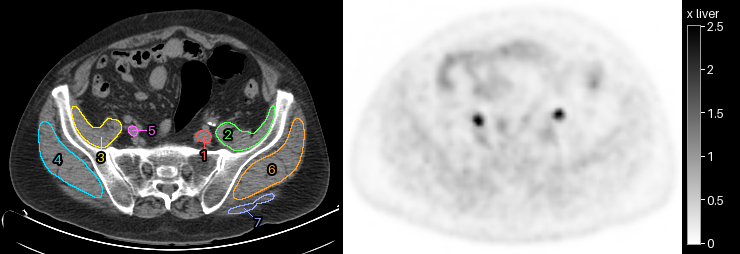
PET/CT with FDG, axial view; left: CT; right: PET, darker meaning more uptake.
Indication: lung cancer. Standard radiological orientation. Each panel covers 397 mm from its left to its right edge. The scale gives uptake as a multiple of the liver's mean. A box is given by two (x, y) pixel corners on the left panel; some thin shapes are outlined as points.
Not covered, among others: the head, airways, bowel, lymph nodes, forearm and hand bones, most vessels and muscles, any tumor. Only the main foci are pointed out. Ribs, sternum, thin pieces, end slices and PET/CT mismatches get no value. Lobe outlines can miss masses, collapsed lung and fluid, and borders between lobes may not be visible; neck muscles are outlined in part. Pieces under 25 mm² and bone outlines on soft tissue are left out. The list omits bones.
Pelvic level.
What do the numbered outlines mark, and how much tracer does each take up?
1: left iliac vein
2: left iliopsoas, mean uptake 0.3 times the liver's
3: right iliopsoas, mean uptake 0.3 times the liver's
4: right gluteus medius, mean uptake 0.3 times the liver's
5: right iliac vein
6: left gluteus medius, mean uptake 0.3 times the liver's
7: left gluteus maximus
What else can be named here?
Left iliac artery: (206, 117)-(216, 126)
Right iliac artery: (124, 115)-(132, 123)
Left deep back muscles: (174, 199)-(198, 217); mean uptake 0.3 times the liver's
Right deep back muscles: (136, 198)-(162, 216); mean uptake 0.3 times the liver's
Right gluteus maximus: outline (61, 187) (87, 196) (108, 212) (104, 212) (100, 208) (63, 193)
Right gluteus minimus: (51, 105)-(68, 143)
There is also increased uptake at (131, 117)-(138, 124) and (213, 112)-(218, 116) (brightest of these: peak over 2.5 x liver, where the scale ends), outside the named organs.